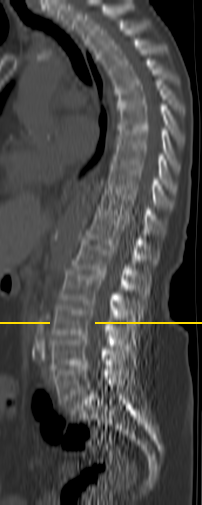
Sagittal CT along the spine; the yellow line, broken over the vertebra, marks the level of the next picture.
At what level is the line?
The line runs through the body of L3.
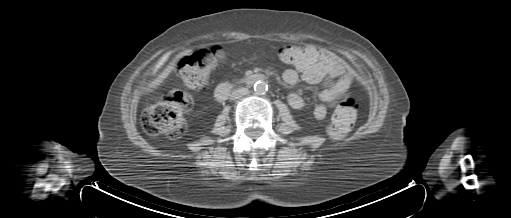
CT, axial slice, soft-tissue window.
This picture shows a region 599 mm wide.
Cross-sectional areas at the third lumbar vertebra:
Visceral fat: 142 cm², mean density -86 HU
Skeletal muscle: 108 cm², mean density 1 HU
Subcutaneous fat: 263 cm², mean density -97 HU